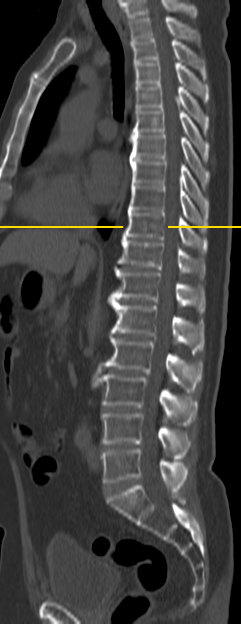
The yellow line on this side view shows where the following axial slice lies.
Level: T10.
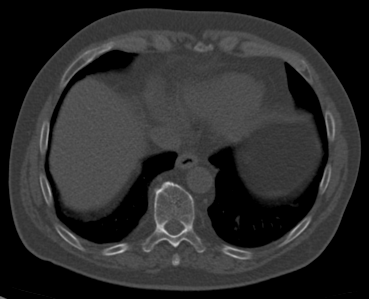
Transverse CT slice, bone window.
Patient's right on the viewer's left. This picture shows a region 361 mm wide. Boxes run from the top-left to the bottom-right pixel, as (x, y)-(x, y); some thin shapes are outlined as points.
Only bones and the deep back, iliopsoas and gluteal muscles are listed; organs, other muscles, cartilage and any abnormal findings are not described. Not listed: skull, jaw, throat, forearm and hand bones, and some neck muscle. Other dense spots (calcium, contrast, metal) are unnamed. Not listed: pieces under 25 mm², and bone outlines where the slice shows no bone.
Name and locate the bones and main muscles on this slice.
[{"structure": "part of T9", "location": "(172, 254)-(178, 265)"}, {"structure": "T10 vertebra", "location": "(143, 181)-(205, 251)"}, {"structure": "left 6th rib", "location": "(298, 66)-(312, 84)"}, {"structure": "left 7th rib", "location": "(326, 111)-(334, 140)"}, {"structure": "left 8th rib", "location": "(320, 165)-(329, 194)"}, {"structure": "left 9th rib", "location": "(278, 217)-(309, 247)"}, {"structure": "left 10th rib", "location": "(221, 245)-(249, 259)"}, {"structure": "right 6th rib", "location": "outline (84, 54) (88, 62) (82, 65) (63, 87) (59, 87) (62, 75) (66, 73) (72, 63)"}, {"structure": "right 7th rib", "location": "(39, 121)-(48, 154)"}, {"structure": "right 8th rib", "location": "(39, 175)-(51, 205)"}, {"structure": "right 9th rib", "location": "(56, 226)-(85, 250)"}, {"structure": "right 10th rib", "location": "(104, 243)-(128, 254)"}, {"structure": "left deep back muscles", "location": "(181, 246)-(229, 270)"}, {"structure": "right deep back muscles", "location": "(121, 246)-(169, 267)"}]